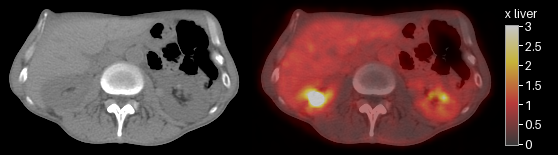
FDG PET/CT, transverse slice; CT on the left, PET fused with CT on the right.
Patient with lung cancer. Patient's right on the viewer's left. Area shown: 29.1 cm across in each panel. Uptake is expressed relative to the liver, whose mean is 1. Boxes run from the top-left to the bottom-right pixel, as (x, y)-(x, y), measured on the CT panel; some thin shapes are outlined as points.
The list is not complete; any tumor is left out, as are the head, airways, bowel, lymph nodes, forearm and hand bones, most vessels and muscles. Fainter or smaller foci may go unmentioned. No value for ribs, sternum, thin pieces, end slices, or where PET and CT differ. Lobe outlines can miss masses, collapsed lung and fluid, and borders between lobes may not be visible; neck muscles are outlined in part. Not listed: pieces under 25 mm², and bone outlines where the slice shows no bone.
Abdomen.
| Structure | Location | Uptake |
|---|---|---|
| left kidney | (162, 78)-(203, 115) | mean uptake 1.2 times the liver's |
| right kidney | (45, 77)-(68, 100) | mean uptake 1.9 times the liver's |
| liver | (27, 18)-(130, 106) and (145, 22)-(152, 27) | mean uptake on this slice 1.0 times the whole liver's mean |
| stomach | (146, 23)-(170, 44) | mean uptake 0.6 times the liver's |
| aorta | (126, 47)-(144, 62) | mean uptake 0.8 times the liver's |
| inferior vena cava | (100, 55)-(111, 62) | - |
| left deep back muscles | (125, 113)-(176, 143) | mean uptake 0.3 times the liver's |
| right deep back muscles | (64, 112)-(115, 141) | mean uptake 0.4 times the liver's |
| left psoas | (145, 81)-(157, 104) | - |
| right psoas | (84, 78)-(98, 101) | - |
| vertebra | outline (105, 73) (107, 74) (109, 85) (113, 88) (128, 90) (138, 87) (138, 90) (133, 93) (109, 93) (105, 91) (101, 85) (101, 79) and outline (111, 105) (115, 105) (119, 109) (130, 106) (133, 110) (124, 115) (119, 135) (117, 134) (119, 128) (117, 117) (114, 112) (108, 111) | - |
Increased uptake in or close to the left kidney lies at (188, 94)-(194, 100); peak uptake 2.8 times the liver's mean. Increased uptake in or close to the right kidney lies at (52, 89)-(76, 106); peak above 3 times the liver's mean, the top of the scale.